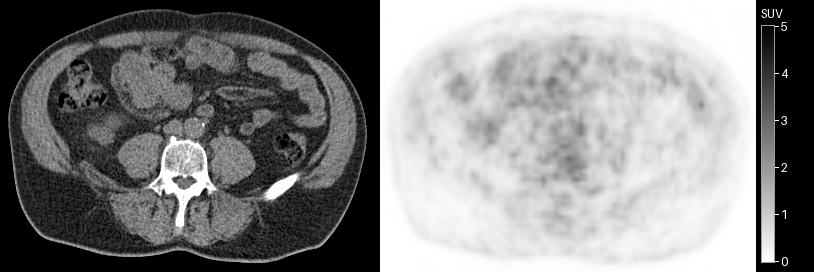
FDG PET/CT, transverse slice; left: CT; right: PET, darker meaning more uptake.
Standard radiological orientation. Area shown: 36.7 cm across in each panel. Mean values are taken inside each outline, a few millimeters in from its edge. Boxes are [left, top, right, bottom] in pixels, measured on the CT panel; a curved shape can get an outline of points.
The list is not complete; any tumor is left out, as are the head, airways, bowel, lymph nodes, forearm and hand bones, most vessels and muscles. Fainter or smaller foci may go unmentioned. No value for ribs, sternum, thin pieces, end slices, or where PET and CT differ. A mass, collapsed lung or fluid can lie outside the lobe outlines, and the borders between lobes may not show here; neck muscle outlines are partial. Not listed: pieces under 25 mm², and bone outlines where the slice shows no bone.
Lower abdomen, at the iliac crests.
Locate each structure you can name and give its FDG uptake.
| Structure | Location | Uptake |
|---|---|---|
| right kidney | [89, 118, 119, 143] | - |
| aorta | [184, 118, 203, 137] | SUVmean 1.9 |
| inferior vena cava | [164, 119, 183, 134] | SUVmean 1.8 |
| left deep back muscles | [187, 198, 251, 243] | SUVmean 0.7 |
| right deep back muscles | [113, 193, 176, 240] | SUVmean 0.8 |
| left psoas | [212, 136, 251, 183] | SUVmean 1.0 |
| right psoas | [118, 133, 160, 177] | SUVmean 1.0 |
| left ilium | [263, 173, 299, 200] | - |
| vertebra | [149, 138, 216, 226] | SUVmean 1.9 |